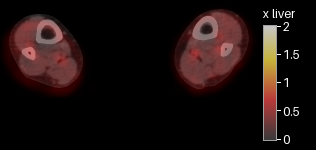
FDG PET/CT, axial view; PET fused with CT.
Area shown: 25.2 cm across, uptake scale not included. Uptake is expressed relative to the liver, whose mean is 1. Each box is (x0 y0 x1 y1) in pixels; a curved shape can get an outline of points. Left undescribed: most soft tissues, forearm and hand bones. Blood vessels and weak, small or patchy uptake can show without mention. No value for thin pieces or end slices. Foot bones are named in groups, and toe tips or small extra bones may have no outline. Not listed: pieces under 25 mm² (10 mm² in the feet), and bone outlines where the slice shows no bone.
Lower legs.
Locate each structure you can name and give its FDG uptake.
| Structure | Location | Uptake |
|---|---|---|
| left fibula | (221 43 232 56) | - |
| right fibula | (22 47 34 59) | - |
| left tibia | (193 16 217 40) | mean uptake 0.1 times the liver's |
| right tibia | (36 19 61 43) | mean uptake 0.2 times the liver's |